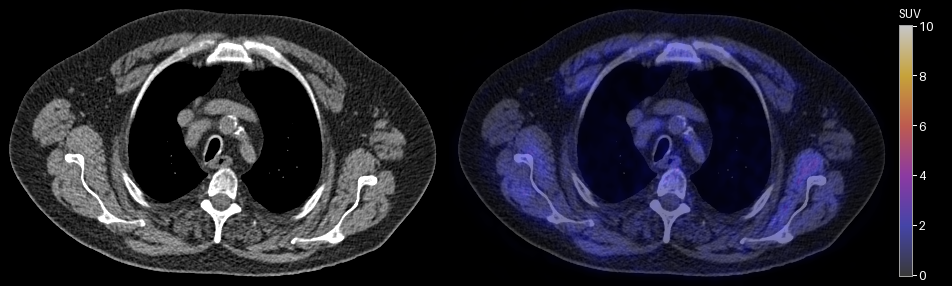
[18F]FDG PET/CT, axial view; CT on the left, PET fused with CT on the right.
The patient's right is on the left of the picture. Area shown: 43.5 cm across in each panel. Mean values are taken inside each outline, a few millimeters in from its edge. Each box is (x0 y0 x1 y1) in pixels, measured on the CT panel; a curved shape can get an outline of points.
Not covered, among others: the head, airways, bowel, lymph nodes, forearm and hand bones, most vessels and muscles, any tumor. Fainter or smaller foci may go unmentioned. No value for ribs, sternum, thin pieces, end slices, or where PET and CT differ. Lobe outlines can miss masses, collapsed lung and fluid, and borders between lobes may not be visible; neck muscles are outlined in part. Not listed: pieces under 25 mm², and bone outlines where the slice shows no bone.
The slice passes through the chest.
Upper lobe of the left lung, (242 70 320 211), mean SUV 0.4. Upper lobe of the right lung (130 65 216 201): mean SUV 0.4. Left paraspinal muscles (225 216 260 244): mean SUV 0.9. The right paraspinal muscles are at (173 213 212 243), mean SUV 0.9. Left scapula outline 362,176 373,176 376,182 361,187 356,206 340,224 343,236 340,240 293,241 295,238 315,238 331,230 355,203 358,180: mean SUV 1.3. Right scapula at outline 70,153 83,157 83,180 112,215 127,222 142,219 144,225 101,221 101,206 83,185 80,166 65,159. Sternum at (209 41 249 62). The vertebra is at (208 168 236 198) and outline 204,201 209,201 210,206 217,212 223,212 233,204 241,209 224,219 218,241 214,240 216,222 201,206, mean SUV 1.7. Right ribs at outline 171,56 176,60 167,64 158,74 153,76 131,117 134,102 145,82 151,73 and (124 173 149 206). Left ribs: (281 60 320 118) and (294 187 323 218).